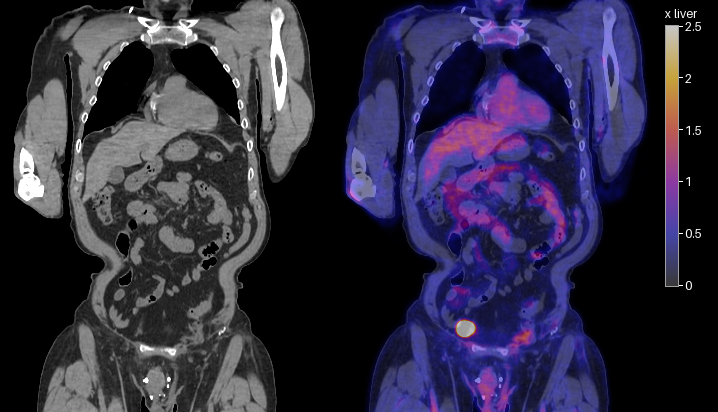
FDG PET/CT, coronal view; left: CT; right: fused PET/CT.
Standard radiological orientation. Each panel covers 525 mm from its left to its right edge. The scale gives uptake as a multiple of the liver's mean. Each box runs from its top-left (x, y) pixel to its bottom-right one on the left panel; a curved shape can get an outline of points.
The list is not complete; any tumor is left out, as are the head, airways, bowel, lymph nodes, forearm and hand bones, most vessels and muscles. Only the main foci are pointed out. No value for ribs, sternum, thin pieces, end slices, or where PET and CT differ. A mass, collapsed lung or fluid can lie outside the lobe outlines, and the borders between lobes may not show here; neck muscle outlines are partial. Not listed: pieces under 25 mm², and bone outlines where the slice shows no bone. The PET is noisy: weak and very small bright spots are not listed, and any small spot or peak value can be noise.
The plane lies in the front part of the trunk.
[{"structure": "gallbladder", "location": "(108, 166) to (124, 184)", "uptake": "mean uptake 0.4 times the liver's"}, {"structure": "liver", "location": "(82, 122) to (181, 201)", "uptake": "mean uptake on this slice 1.0 times the whole liver's mean"}, {"structure": "right middle lobe", "location": "(84, 85) to (142, 134)", "uptake": "mean uptake 0.1 times the liver's"}, {"structure": "left upper lobe", "location": "(171, 44) to (239, 122)", "uptake": "mean uptake 0.2 times the liver's"}, {"structure": "right upper lobe", "location": "(99, 43) to (152, 87)", "uptake": "mean uptake 0.2 times the liver's"}, {"structure": "stomach", "location": "(164, 139) to (197, 160) and (141, 155) to (162, 178)", "uptake": "mean uptake 0.6 times the liver's"}, {"structure": "myocardium", "location": "(182, 92) to (218, 129)", "uptake": "mean uptake 0.7 times the liver's"}, {"structure": "right atrium", "location": "(145, 108) to (149, 116) and (145, 87) to (151, 93)"}, {"structure": "left ventricle", "location": "(191, 98) to (214, 125)", "uptake": "mean uptake 0.9 times the liver's"}, {"structure": "right ventricle", "location": "(151, 76) to (194, 129)", "uptake": "mean uptake 1.0 times the liver's"}, {"structure": "left pubic bone near the pubic tubercle", "location": "(167, 349) to (175, 354)"}, {"structure": "right pubic bone near the pubic tubercle", "location": "(140, 345) to (148, 351)"}, {"structure": "left clavicle", "location": "(179, 21) to (195, 28)"}, {"structure": "right clavicle", "location": "(139, 18) to (158, 30)"}, {"structure": "left humerus", "location": "(271, 9) to (286, 110)", "uptake": "mean uptake 0.3 times the liver's"}, {"structure": "right humerus", "location": "(20, 148) to (40, 187)", "uptake": "mean uptake 0.2 times the liver's"}, {"structure": "sternum", "location": "(149, 25) to (186, 43)"}, {"structure": "right ribs", "location": "(120, 43) to (127, 50) and (103, 62) to (109, 69) and (97, 76) to (102, 86) and (90, 97) to (96, 105) and (82, 113) to (87, 122) and (77, 141) to (80, 151) and (77, 172) to (79, 179)"}, {"structure": "left ribs", "location": "(210, 47) to (217, 55) and (223, 65) to (228, 72) and (232, 78) to (238, 87) and (237, 100) to (242, 109) and (242, 119) to (247, 128) and (247, 141) to (252, 150) and (248, 169) to (252, 179)"}]
There is increased uptake at (125, 321) to (142, 336) (peak over 2.5 x liver, where the scale ends).